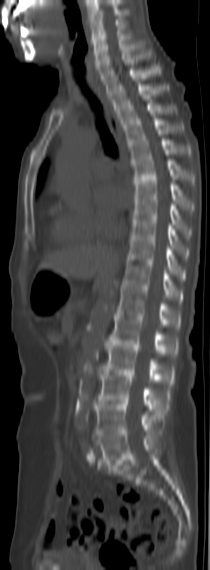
CT, curved sagittal reformat along the spine, bone window.
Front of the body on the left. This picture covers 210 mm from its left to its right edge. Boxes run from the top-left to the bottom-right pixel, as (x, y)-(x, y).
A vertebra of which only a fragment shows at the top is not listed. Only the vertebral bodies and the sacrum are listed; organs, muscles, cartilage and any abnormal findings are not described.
The C2 vertebra is at (86, 0)-(101, 19) (only partly shown). The C3 vertebra is at (93, 15)-(102, 24). C4 at (92, 25)-(102, 35). C5 at (94, 38)-(106, 49). C6 at (95, 50)-(107, 60). The C7 vertebra is at (99, 63)-(112, 75). T1 at (106, 78)-(119, 94). The T2 vertebra is at (113, 93)-(127, 109). The T3 vertebra is at (118, 105)-(135, 124). T4: (126, 125)-(143, 144). T5: (130, 143)-(150, 159). T6: (135, 160)-(155, 179). T7 at (135, 180)-(156, 199). T8: (135, 200)-(156, 215). T9: (133, 220)-(155, 239). The T10 vertebra is at (129, 240)-(154, 259). T11 at (124, 265)-(150, 285). T12 at (120, 290)-(146, 314). L1 at (110, 318)-(140, 344). L2: (108, 348)-(135, 374). L3 at (101, 375)-(132, 399). The L4 vertebra is at (96, 405)-(126, 431). L5 at (102, 430)-(127, 459). The sacrum and coccyx are at (107, 450)-(189, 559).